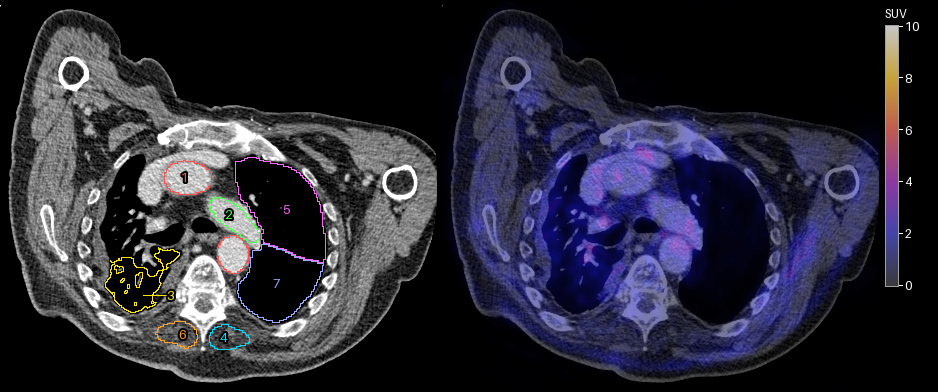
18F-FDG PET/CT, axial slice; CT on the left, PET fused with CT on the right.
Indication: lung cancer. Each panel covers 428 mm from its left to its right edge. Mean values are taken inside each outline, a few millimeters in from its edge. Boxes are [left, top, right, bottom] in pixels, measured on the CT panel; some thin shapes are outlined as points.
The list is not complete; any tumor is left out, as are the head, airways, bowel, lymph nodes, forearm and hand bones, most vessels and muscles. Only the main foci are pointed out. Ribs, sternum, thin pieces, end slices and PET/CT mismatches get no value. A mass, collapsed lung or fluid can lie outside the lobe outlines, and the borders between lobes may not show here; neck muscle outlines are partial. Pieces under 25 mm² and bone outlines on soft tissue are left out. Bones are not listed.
Thoracic level.
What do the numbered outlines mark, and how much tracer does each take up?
1: aorta, SUVmean about 2.1
2: pulmonary artery, SUVmean about 2.0
3: right lower lobe, SUVmean about 0.8
4: left deep back muscles, SUVmean about 0.5
5: left upper lobe, SUVmean about 0.6
6: right deep back muscles, SUVmean about 0.7
7: left lower lobe, SUVmean about 0.2
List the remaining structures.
Right upper lobe: [104, 157, 143, 251] and [116, 244, 135, 259]; SUVmean about 0.9